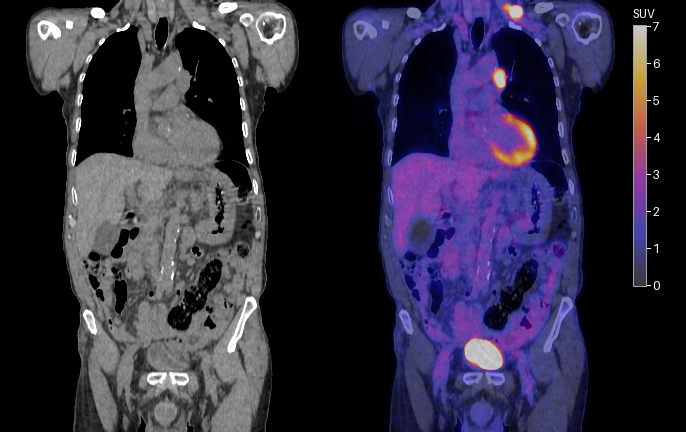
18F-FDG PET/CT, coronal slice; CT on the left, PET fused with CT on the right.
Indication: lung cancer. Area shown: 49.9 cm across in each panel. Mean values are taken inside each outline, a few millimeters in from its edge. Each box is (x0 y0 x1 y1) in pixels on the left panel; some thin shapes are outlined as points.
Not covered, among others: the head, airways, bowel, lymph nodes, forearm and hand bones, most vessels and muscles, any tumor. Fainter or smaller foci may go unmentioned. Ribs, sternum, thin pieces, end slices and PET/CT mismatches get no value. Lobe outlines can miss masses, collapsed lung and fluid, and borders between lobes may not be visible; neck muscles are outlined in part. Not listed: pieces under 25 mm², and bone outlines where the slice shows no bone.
The plane lies in the middle of the trunk.
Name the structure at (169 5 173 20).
Left lobe of the thyroid.
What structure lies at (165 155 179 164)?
Right ventricle.
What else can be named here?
Upper lobe of the right lung: (80 26 140 134); mean SUV 0.3
Left ventricle: (175 123 213 157); mean SUV 2.8
Stomach with its contents: (188 165 234 243); mean SUV 1.4
Portal or splenic vein: (129 188 130 194)
Left clavicle: (219 2 235 13); mean SUV 0.6
Left gluteus medius: (250 325 261 352)
Right iliopsoas muscle: (95 330 119 371); mean SUV 0.8
Heart muscle: outline 194,118 203,119 212,125 220,142 218,154 212,161 204,162 203,164 183,162 174,155 174,148 189,158 206,158 211,154 214,145 213,137 204,125 190,122 190,119; mean SUV 5.2
Left gluteus minimus: (240 321 253 354); mean SUV 0.8
Right common iliac artery: (155 284 164 299); mean SUV 1.8
Aorta: (159 198 181 282) and (149 58 181 87); mean SUV 2.0
Right iliac bone: (83 309 95 333); mean SUV 1.4
Pancreas: (140 209 157 238) and (191 193 203 210); mean SUV 1.5
Left ribs: (193 23 204 29) and (219 39 224 46) and (232 58 236 66) and (237 77 242 85) and (239 100 243 110) and (242 123 246 136) and (246 149 251 162) and (253 181 257 194) and (255 207 259 220)
Middle lobe of the right lung: (76 119 135 162); mean SUV 0.6
Bladder: (147 342 186 371); peak above the display maximum of SUV 7
Left external iliac or femoral artery: (202 351 211 364)
Left atrium: (172 114 187 143)
Left scapula: (240 12 252 25); mean SUV 0.8
Right scapula: (66 21 72 27)
Left external iliac or femoral vein: (200 358 211 387); mean SUV 1.7
Upper lobe of the left lung: (175 26 246 164); mean SUV 0.4
Pulmonary artery: (152 86 179 110); mean SUV 1.7
Liver: (76 153 171 257); mean SUV 2.4
Right external iliac or femoral vein: (124 358 132 385)
Left humerus: (255 11 284 45); mean SUV 0.6
Left common iliac artery: (165 283 171 292)
Right atrium: (132 123 168 162); mean SUV 2.0
Right lobe of the thyroid: (147 4 156 22)
Left iliopsoas muscle: (212 313 239 382); mean SUV 0.8
Left femoral artery: (211 371 217 385)
Right clavicle: (91 9 103 18); mean SUV 0.7
Left pubic bone near the pubic tubercle: (169 372 187 384); mean SUV 1.2
Left iliac bone: outline 247,297 252,297 256,305 244,321 241,334 235,341 233,350 229,352 227,348 241,319; mean SUV 1.3
Right pubic bone near the pubic tubercle: (147 372 165 384); mean SUV 1.2
Gallbladder: (93 221 119 254); mean SUV 0.7
Right humerus: (38 21 59 39); mean SUV 0.7
Right ribs: (117 25 128 32) and (99 39 103 45) and (87 56 90 62) and (80 74 84 82) and (77 95 81 104) and (76 118 79 131) and (71 151 75 166) and (71 188 76 203)
IVC: (150 251 157 278)
Right external iliac or femoral artery: outline 129,346 135,346 135,350 126,362 122,382 119,387 116,378 117,371 122,355; mean SUV 2.2
A focus of increased uptake lies in the lower neck or upper chest, left of the midline, at (186 4 206 20); peak above the display maximum of SUV 7. Focal uptake in the chest, left of the midline, next to the upper lobe of the left lung and the aorta, at (177 67 189 89): peak above the display maximum of SUV 7.